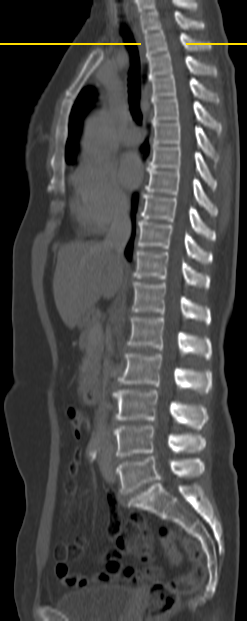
Sagittal CT along the spine; the yellow line, broken over the vertebra, marks the level of the next picture.
Level: T2.
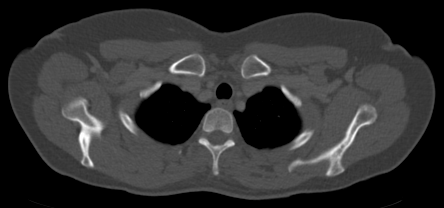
Transverse CT slice, bone window.
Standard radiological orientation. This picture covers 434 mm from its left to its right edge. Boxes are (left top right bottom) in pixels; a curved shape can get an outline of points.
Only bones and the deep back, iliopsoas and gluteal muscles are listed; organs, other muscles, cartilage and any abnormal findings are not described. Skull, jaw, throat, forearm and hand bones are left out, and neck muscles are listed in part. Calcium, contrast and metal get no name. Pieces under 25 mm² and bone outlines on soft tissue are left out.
T2 vertebra at (202 108 232 132) and outline 199,139 206,139 212,145 221,145 227,141 234,142 232,146 218,154 217,173 213,172 212,151 204,144 199,143. Left clavicle: (241 55 271 78). The right clavicle is at (167 54 205 76). Left scapula at outline 361,104 372,106 376,118 357,131 342,157 341,172 327,175 325,162 291,168 294,160 308,160 337,143. The right scapula is at (62 96 107 167). The left deep back muscles are at (221 150 252 173). Right deep back muscles at (179 147 211 170). Right ribs: (139 82 160 98) and (119 111 137 133). Left ribs at (281 87 300 107) and (290 131 312 149).